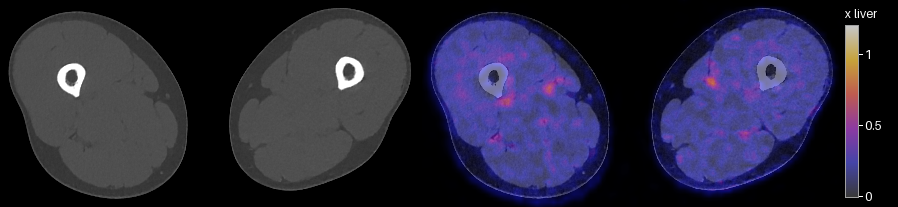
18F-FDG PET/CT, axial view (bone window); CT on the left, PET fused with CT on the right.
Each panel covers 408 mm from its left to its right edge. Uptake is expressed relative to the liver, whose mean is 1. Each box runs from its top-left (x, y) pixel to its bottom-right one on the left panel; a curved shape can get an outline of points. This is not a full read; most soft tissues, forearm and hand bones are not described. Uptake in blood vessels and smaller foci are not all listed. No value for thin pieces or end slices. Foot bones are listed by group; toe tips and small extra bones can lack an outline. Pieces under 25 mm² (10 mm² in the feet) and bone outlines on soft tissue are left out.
Thighs.
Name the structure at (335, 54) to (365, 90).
Left femur, mean uptake 0.1 times the liver's.
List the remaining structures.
Right femur: (57, 61) to (85, 96); mean uptake 0.1 times the liver's